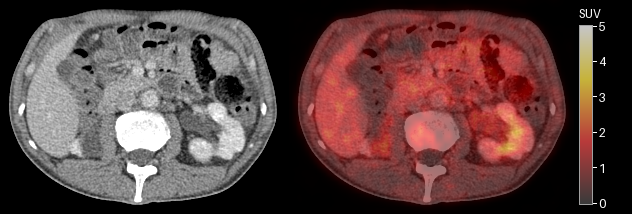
PET/CT with FDG, axial slice; CT on the left, PET fused with CT on the right.
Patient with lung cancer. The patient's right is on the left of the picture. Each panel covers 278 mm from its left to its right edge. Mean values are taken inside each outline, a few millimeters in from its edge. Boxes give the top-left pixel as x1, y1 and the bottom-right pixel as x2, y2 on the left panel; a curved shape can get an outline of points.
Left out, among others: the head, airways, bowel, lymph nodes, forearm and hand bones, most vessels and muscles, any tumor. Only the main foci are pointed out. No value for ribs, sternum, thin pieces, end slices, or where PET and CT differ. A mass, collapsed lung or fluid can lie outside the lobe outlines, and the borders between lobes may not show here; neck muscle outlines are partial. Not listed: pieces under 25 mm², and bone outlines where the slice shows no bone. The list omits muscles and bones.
Abdomen.
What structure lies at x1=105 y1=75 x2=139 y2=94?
Pancreas, SUVmean 1.8.
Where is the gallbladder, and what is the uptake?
At x1=57 y1=58 x2=73 y2=80; SUVmean 0.9.
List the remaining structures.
Liver: x1=26 y1=32 x2=79 y2=157; SUVmean 1.6
Left kidney: x1=189 y1=103 x2=244 y2=160; SUVmean 2.1
Inferior vena cava: x1=114 y1=92 x2=135 y2=109; SUVmean 1.4
Aorta: x1=140 y1=89 x2=158 y2=106; SUVmean 1.3